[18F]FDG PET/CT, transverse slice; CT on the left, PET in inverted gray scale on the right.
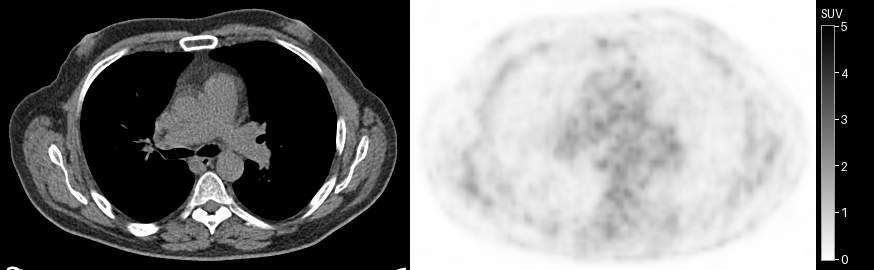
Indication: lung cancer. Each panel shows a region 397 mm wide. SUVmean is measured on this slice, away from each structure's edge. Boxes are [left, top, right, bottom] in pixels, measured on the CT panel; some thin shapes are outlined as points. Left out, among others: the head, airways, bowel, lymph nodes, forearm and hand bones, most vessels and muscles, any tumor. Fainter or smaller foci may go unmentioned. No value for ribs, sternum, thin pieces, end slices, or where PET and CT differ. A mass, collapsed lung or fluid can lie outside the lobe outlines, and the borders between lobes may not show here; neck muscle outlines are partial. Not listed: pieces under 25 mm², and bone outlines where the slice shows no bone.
Chest.
On this slice:
- Lower lobe of the left lung: [233, 155, 332, 218]; mean SUV 0.5
- Lower lobe of the right lung: [110, 161, 193, 221]; mean SUV 0.5
- Upper lobe of the left lung: [210, 42, 335, 157]; mean SUV 0.4
- Upper lobe of the right lung: [80, 53, 192, 198]; mean SUV 0.5
- Aorta: [216, 152, 244, 181] and [174, 95, 201, 118]; mean SUV 1.3
- Pulmonary artery: outline 217,75 227,76 235,84 233,123 256,144 269,150 266,163 254,160 218,137 179,146 160,143 165,135 202,115 202,92 205,84; mean SUV 1.4
- Left paraspinal muscles: [217, 219, 259, 240]; mean SUV 0.8
- Right paraspinal muscles: [168, 221, 207, 243]; mean SUV 1.2
- Left scapula: outline 364,137 367,139 364,157 355,165 348,183 340,190 335,191 336,186 347,177 355,160 359,144
- Right scapula: outline 52,145 60,152 70,186 84,197 85,203 71,192 64,171 52,161 49,155 49,148
- Sternum: [179, 35, 217, 50]
- Vertebrae (parts of two levels): [193, 172, 227, 205] and [216, 207, 227, 212] and [194, 209, 206, 214] and [193, 212, 230, 232]; mean SUV 1.7
- Right ribs: outline 120,52 122,54 118,58 111,61 93,78 84,93 81,104 79,104 80,92 91,70 99,62 and [93, 193, 113, 218] and [181, 201, 193, 216] and [130, 224, 158, 235]
- Left ribs: [279, 41, 321, 72] and [336, 119, 344, 154] and outline 333,179 332,188 320,205 306,217 302,217 310,209 314,196 327,182 and outline 229,198 243,211 269,227 248,223 229,207 227,203